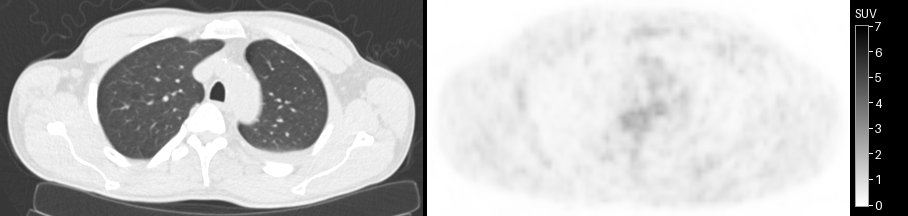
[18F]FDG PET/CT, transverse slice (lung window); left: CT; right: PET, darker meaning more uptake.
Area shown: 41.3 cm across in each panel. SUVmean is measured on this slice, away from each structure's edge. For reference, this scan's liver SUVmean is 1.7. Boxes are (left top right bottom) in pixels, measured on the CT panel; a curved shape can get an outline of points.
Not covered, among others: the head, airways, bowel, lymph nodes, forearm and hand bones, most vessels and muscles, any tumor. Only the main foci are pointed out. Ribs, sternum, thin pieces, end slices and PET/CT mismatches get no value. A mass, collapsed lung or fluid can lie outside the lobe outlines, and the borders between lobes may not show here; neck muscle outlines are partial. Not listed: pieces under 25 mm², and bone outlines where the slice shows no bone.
The slice passes through the chest.
[{"structure": "upper lobe of the left lung", "location": "(238 39 327 151)", "uptake": "mean SUV 0.4, well below the liver"}, {"structure": "upper lobe of the right lung", "location": "(97 37 223 159)", "uptake": "mean SUV 0.3, well below the liver"}, {"structure": "aorta", "location": "(224 65 258 119)", "uptake": "mean SUV 0.9, below the liver"}, {"structure": "left paraspinal muscles", "location": "(211 153 243 182)", "uptake": "mean SUV 0.5"}, {"structure": "right paraspinal muscles", "location": "(170 151 200 182)", "uptake": "mean SUV 0.5"}, {"structure": "left scapula", "location": "outline 360,132 371,136 372,142 354,147 336,168 310,180 303,193 292,191 293,187 340,163"}, {"structure": "right scapula", "location": "outline 53,122 63,124 71,146 79,158 94,166 107,179 118,185 107,188 100,172 79,161 63,136 50,133 47,126"}, {"structure": "sternum", "location": "(201 20 244 38)"}, {"structure": "vertebrae (parts of two levels)", "location": "(188 103 224 133) and (188 136 200 142) and (213 139 223 142) and outline 224,140 226,145 218,148 207,163 209,182 205,184 201,156 188,142 206,146 and (173 146 187 159)", "uptake": "mean SUV 1.8"}, {"structure": "right ribs", "location": "(131 31 167 50) and (88 85 96 122) and outline 184,126 188,128 188,132 170,151 167,158 150,164 151,160 180,133 and (105 148 129 165)"}, {"structure": "left ribs", "location": "(282 37 317 68) and (313 126 330 153) and (264 163 290 175)"}]